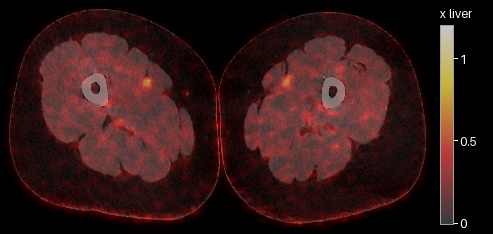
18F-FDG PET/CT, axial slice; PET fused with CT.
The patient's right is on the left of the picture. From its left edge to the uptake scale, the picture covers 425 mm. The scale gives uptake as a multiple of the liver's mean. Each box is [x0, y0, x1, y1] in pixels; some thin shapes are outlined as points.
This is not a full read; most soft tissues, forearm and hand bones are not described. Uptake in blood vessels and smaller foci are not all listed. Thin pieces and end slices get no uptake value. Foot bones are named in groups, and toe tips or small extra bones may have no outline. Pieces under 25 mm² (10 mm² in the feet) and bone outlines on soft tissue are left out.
Thigh level.
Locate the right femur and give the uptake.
At [81, 71, 108, 105]; mean uptake 0.1 times the liver's.
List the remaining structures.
Left femur: [321, 75, 345, 107]; mean uptake 0.1 times the liver's